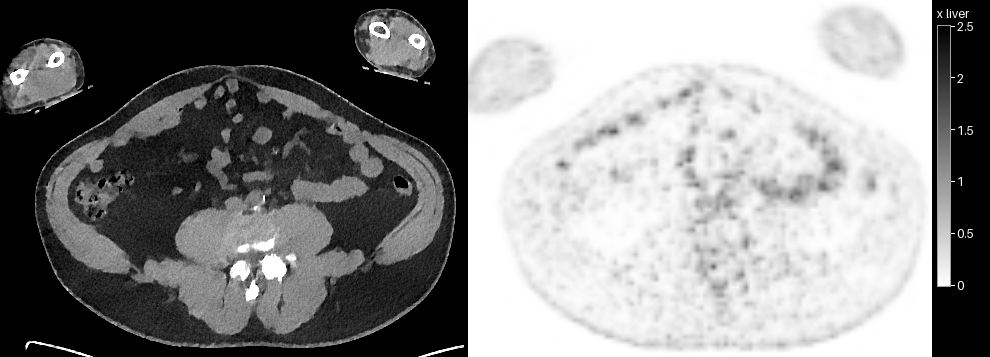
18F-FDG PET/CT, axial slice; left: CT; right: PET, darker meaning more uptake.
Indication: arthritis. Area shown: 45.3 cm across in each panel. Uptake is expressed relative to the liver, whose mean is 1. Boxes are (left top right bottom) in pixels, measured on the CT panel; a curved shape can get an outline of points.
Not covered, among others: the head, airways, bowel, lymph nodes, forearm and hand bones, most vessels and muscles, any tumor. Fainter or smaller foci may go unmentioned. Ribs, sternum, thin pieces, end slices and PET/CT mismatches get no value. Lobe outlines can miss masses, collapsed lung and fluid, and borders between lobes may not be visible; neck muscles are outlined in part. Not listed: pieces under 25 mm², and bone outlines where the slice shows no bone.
Abdomen.
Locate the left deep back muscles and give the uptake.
At (260 265 323 328); mean uptake 0.2 times the liver's.
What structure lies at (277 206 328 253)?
Left psoas, mean uptake 0.2 times the liver's.
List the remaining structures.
Vertebrae (parts of two levels): (236 237 275 252) and (262 254 286 279) and (287 254 295 263) and (230 260 244 276) and (262 265 277 278) and (239 267 248 279) and (245 282 257 299)
Right deep back muscles: (183 276 247 330); mean uptake 0.2 times the liver's
Right psoas: (178 209 223 261); mean uptake 0.2 times the liver's
Inferior vena cava: (226 198 244 212); mean uptake 0.7 times the liver's
Aorta: (245 190 264 207); mean uptake 0.8 times the liver's